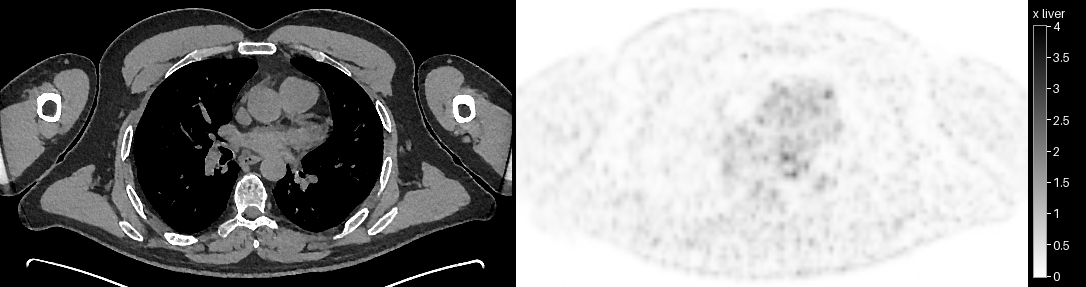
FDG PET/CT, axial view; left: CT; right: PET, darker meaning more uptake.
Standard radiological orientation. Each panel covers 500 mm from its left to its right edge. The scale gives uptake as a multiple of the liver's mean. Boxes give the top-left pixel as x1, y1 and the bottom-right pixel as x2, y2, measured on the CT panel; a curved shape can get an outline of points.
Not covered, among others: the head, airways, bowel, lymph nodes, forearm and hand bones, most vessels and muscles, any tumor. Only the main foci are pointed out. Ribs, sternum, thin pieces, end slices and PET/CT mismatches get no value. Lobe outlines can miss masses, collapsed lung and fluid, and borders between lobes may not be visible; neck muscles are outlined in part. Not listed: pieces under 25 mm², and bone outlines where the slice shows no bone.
Chest.
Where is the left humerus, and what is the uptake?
At x1=453 y1=94 x2=475 y2=123; mean uptake 0.2 times the liver's.
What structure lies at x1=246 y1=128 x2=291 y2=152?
Left atrium, mean uptake 0.7 times the liver's.
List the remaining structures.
Right humerus: x1=37 y1=92 x2=60 y2=122; mean uptake 0.2 times the liver's
Aorta: x1=249 y1=89 x2=281 y2=122 and x1=261 y1=157 x2=286 y2=180; mean uptake 0.9 times the liver's
Left deep back muscles: x1=260 y1=228 x2=297 y2=252; mean uptake 0.4 times the liver's
Right deep back muscles: x1=211 y1=228 x2=250 y2=252; mean uptake 0.3 times the liver's
Right ribs: x1=166 y1=51 x2=195 y2=77 and x1=121 y1=127 x2=131 y2=161 and x1=127 y1=185 x2=145 y2=218 and x1=164 y1=233 x2=199 y2=244
Vertebrae (parts of two levels): x1=235 y1=175 x2=266 y2=211 and x1=219 y1=218 x2=271 y2=235 and x1=253 y1=243 x2=258 y2=248; mean uptake 0.6 times the liver's
Left scapula: x1=368 y1=212 x2=395 y2=234
Sternum: x1=239 y1=42 x2=275 y2=54
Main pulmonary artery: x1=280 y1=79 x2=316 y2=114; mean uptake 0.8 times the liver's
Right lower lobe: x1=136 y1=158 x2=238 y2=234; mean uptake 0.2 times the liver's
Right middle lobe: x1=133 y1=90 x2=231 y2=163; mean uptake 0.2 times the liver's
Right upper lobe: x1=155 y1=57 x2=257 y2=116; mean uptake 0.1 times the liver's
Left ribs: x1=317 y1=53 x2=350 y2=75 and x1=377 y1=101 x2=390 y2=132 and x1=380 y1=158 x2=391 y2=191 and outline 365,208 367,215 364,220 342,237 334,238 334,236 343,232 343,228 349,219
Left upper lobe: x1=292 y1=57 x2=383 y2=208; mean uptake 0.2 times the liver's
Right scapula: x1=123 y1=224 x2=140 y2=238
Left lower lobe: x1=273 y1=169 x2=354 y2=232; mean uptake 0.2 times the liver's